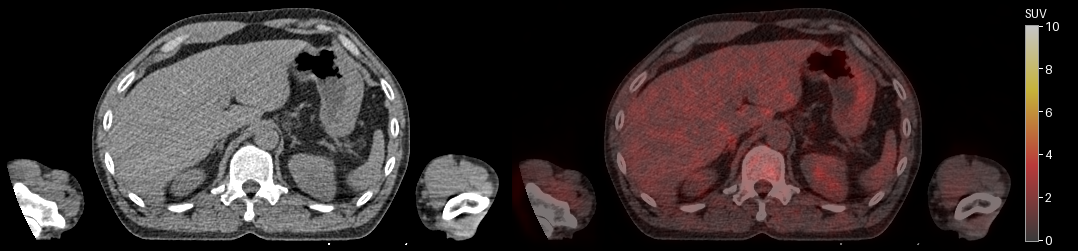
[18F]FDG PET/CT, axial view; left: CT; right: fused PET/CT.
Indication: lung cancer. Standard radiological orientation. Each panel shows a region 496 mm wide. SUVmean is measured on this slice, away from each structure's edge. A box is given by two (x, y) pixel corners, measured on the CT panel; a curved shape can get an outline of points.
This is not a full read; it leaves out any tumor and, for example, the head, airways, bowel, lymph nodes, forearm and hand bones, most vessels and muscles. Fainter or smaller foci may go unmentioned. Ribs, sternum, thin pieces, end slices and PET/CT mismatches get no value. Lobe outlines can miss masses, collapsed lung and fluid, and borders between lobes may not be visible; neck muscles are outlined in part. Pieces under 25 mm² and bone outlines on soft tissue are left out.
Abdomen.
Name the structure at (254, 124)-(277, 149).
Aorta, SUVmean 1.1.
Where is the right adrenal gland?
At (212, 137)-(225, 152).
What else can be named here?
Left humerus: (442, 193)-(488, 219); SUVmean 0.4
Liver: (111, 39)-(313, 201); SUVmean 1.5
Left ribs: (381, 79)-(393, 98) and (391, 117)-(397, 135) and (386, 157)-(394, 173) and (357, 191)-(371, 204) and (311, 205)-(333, 211)
Inferior vena cava: (220, 122)-(239, 136)
Right humerus: (14, 183)-(64, 227); SUVmean 0.3
Vertebrae (parts of two levels): (221, 147)-(287, 204) and (244, 202)-(253, 218); SUVmean 1.7
Left kidney: (288, 153)-(336, 200); SUVmean 1.6
Right kidney: (171, 168)-(205, 195); SUVmean 1.2
Portal and splenic vein: (223, 99)-(228, 104)
Right ribs: (118, 71)-(134, 90) and (104, 110)-(111, 127) and (106, 153)-(113, 172) and (129, 193)-(143, 206) and (169, 204)-(191, 211)
Stomach: (289, 47)-(364, 135); SUVmean 1.3
Left adrenal gland: (291, 134)-(299, 146)
Right deep back muscles: (166, 201)-(242, 229); SUVmean 0.7
Left deep back muscles: (257, 199)-(330, 229); SUVmean 0.9
Spleen: (348, 130)-(384, 189); SUVmean 1.4